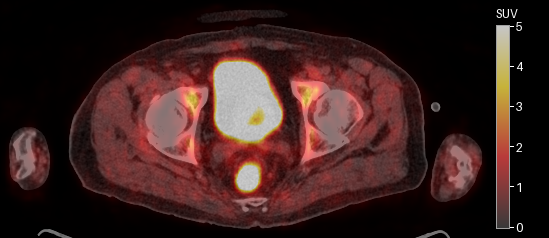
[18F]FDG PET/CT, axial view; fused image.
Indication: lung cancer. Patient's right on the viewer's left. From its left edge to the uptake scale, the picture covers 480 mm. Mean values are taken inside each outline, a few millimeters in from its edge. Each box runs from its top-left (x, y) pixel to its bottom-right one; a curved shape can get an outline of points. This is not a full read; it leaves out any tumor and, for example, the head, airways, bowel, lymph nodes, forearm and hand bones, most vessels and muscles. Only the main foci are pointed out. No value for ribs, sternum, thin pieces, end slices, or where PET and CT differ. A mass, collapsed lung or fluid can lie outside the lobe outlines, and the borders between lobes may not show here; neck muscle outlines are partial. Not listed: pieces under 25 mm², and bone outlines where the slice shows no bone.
Pelvic level.
| Structure | Location | Uptake |
|---|---|---|
| urinary bladder | (213, 57) to (282, 138) | peak above SUV 5, the top of the scale |
| left external iliac or femoral artery | (322, 65) to (330, 74) | - |
| right external iliac or femoral artery | (170, 71) to (178, 79) | - |
| left external iliac or femoral vein | (308, 66) to (321, 79) | - |
| right external iliac or femoral vein | (179, 74) to (192, 84) | - |
| left gluteus maximus | outline (398, 146) (404, 154) (401, 175) (333, 191) (303, 207) (290, 210) (279, 207) (282, 197) (316, 172) (351, 160) (384, 154) | SUVmean 0.7 |
| right gluteus maximus | outline (101, 151) (117, 159) (160, 169) (200, 186) (229, 203) (230, 211) (227, 215) (218, 215) (113, 181) (102, 171) | SUVmean 0.8 |
| left gluteus medius | (373, 99) to (401, 151) | SUVmean 0.8 |
| right gluteus medius | (91, 99) to (129, 158) | SUVmean 0.7 |
| left gluteus minimus | (359, 92) to (384, 144) | SUVmean 0.9 |
| right gluteus minimus | outline (125, 109) (136, 131) (152, 151) (137, 147) (122, 131) (119, 123) | SUVmean 1.0 |
| left iliopsoas | (333, 69) to (358, 87) | SUVmean 1.0 |
| right iliopsoas | (134, 71) to (175, 91) | SUVmean 0.9 |
| left hip bone around the acetabulum | (290, 80) to (347, 162) | SUVmean 1.6 |
| right hip bone around the acetabulum | (151, 86) to (207, 164) | SUVmean 1.5 |
| coccyx or lowest sacrum | (236, 197) to (266, 210) | - |
| left femur | (313, 89) to (363, 136) | SUVmean 0.7 |
| right femur | (144, 99) to (187, 138) | SUVmean 0.5 |
There is also increased uptake at (236, 165) to (259, 190) (peak above SUV 5, the top of the scale).